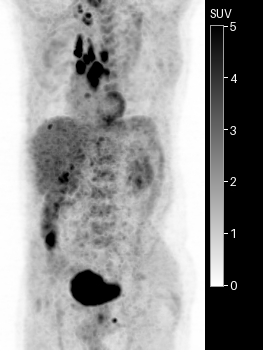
FDG PET maximum intensity projection (MIP), left anterior oblique view, rotated 25°, shoulders to thighs, in inverted gray scale.
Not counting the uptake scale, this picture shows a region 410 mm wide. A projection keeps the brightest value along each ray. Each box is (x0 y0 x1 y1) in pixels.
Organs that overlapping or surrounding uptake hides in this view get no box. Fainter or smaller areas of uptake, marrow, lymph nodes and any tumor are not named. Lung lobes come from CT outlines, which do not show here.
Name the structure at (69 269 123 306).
Urinary bladder, peak above SUV 5, the top of the scale.
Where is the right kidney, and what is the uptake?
At (53 161 86 201); peak above SUV 5, the top of the scale.
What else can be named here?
Left kidney: (121 158 158 201); peak SUV 4.3 in this picture
Heart: (63 73 127 128); peak above SUV 5, the top of the scale
Increased uptake in the chest covers (74 34 110 80) (peak above SUV 5, the top of the scale). A focus of increased uptake lies in the lower neck or upper chest, right of the midline, at (83 11 92 19); peak above SUV 5, the top of the scale. There is a focus of increased uptake in the chest, right of the midline (peak above SUV 5, the top of the scale), at (81 16 93 26). A focus of increased uptake lies in the lower neck, near the midline, at (86 0 102 8); peak SUV 4.4 in this picture.
Further increased uptake at (44 229 56 248) (peak above SUV 5, the top of the scale) lies outside the named organs, though on this projection it may overlap them.